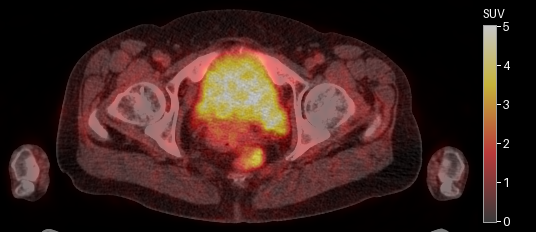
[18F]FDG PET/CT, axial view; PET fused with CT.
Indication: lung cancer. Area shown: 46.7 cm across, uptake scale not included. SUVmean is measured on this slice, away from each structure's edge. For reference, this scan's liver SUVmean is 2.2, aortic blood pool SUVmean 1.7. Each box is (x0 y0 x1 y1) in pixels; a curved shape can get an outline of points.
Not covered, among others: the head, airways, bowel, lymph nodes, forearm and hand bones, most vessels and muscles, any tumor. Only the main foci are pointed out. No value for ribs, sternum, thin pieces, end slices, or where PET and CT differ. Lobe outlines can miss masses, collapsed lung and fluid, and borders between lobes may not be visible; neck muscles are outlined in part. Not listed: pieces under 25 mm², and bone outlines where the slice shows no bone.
Pelvis.
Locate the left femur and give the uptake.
At (305 82 356 130) and (365 117 379 136); SUVmean 0.5.
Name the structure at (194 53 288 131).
Urinary bladder, peak above SUV 5, the top of the scale.
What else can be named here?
Right gluteus medius: (85 98 91 119)
Right gluteus maximus: (80 141 216 204); SUVmean 0.6
Left femoral artery: (315 54 324 63)
Right femoral artery: (152 51 162 60)
Right acetabulum, superior pubic ramus and ischium: outline 215,51 221,51 221,54 210,64 204,76 199,80 188,80 178,88 174,143 179,156 175,156 145,133 146,126 171,108 166,84 192,61; SUVmean 0.9
Left gluteus maximus: (255 140 390 207); SUVmean 0.6
Right femoral vein: (162 55 170 65)
Left femoral vein: (305 58 314 68)
Right femur: (105 81 165 126) and (88 110 107 138); SUVmean 0.6
Left hip bone: outline 242,48 276,58 307,81 307,90 301,97 301,110 314,123 328,129 324,140 294,159 286,159 297,145 291,86 275,83 253,57 240,53; SUVmean 1.0
Left iliopsoas: (325 61 353 88); SUVmean 0.9
Coccyx or lowest sacrum: (235 175 242 182)
Right iliopsoas: (125 60 151 77); SUVmean 0.9